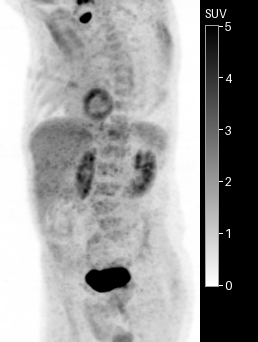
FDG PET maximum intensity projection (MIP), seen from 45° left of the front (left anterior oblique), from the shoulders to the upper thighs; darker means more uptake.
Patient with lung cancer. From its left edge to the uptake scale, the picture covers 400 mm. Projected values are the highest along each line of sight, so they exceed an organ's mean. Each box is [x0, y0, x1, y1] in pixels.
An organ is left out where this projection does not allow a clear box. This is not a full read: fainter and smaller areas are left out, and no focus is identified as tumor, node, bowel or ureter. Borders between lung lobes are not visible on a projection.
Organs that stand out:
Heart: [59, 79, 117, 123]; peak SUV 4.8 in this picture
Liver: [27, 116, 99, 206]; projected value about SUV 2.3
Spleen: [124, 120, 169, 155]; projected value about SUV 1.9
Right kidney: [67, 138, 99, 203]; peak above SUV 5, the top of the scale
Left kidney: [121, 148, 160, 201]; peak SUV 4.5 in this picture
Urinary bladder: [83, 263, 132, 294]; peak above SUV 5, the top of the scale
Focal uptake in the right lung field, in or next to the right upper lobe, at [78, 11, 92, 24]: peak above SUV 5, the top of the scale. Focal uptake in the lower neck, near the midline, at [75, 0, 95, 5]: peak above SUV 5, the top of the scale. There is a focus of increased uptake at the level of the chest, 15 cm right of the midline (peak SUV 3.2 in this picture), at [51, 31, 64, 45].